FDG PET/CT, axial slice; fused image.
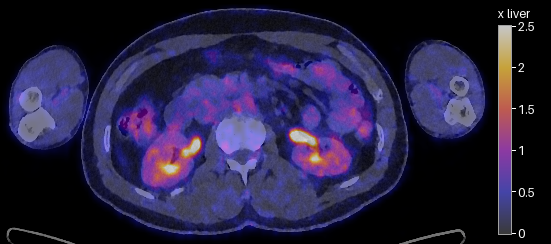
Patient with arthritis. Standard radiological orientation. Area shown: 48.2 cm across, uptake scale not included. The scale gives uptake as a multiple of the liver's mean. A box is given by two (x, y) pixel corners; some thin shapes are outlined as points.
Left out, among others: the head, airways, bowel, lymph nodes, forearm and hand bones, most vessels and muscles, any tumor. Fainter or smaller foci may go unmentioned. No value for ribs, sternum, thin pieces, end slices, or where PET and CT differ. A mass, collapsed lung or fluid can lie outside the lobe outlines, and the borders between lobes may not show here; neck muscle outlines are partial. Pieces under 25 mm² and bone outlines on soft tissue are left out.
Abdominal level.
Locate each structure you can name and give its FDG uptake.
Outlined structures:
- Left kidney: (293, 138)-(350, 175); about 1.2 x liver
- Right kidney: (140, 131)-(192, 186); about 1.3 x liver
- Pancreas: (183, 75)-(224, 98); about 0.6 x liver
- Aorta: (236, 95)-(253, 110); about 0.9 x liver
- IVC: (194, 98)-(222, 123); about 0.7 x liver
- Left paraspinal muscles: (250, 168)-(315, 216); about 0.2 x liver
- Right paraspinal muscles: (169, 172)-(241, 219); about 0.2 x liver
- Left psoas muscle: (267, 132)-(275, 153)
- Right psoas muscle: (205, 137)-(218, 161)
- Vertebra: (216, 124)-(265, 152) and (230, 161)-(255, 186)
- Right ribs: (104, 126)-(109, 151) and (172, 188)-(184, 195) and (136, 189)-(154, 198)
- Left ribs: (373, 89)-(381, 101) and (378, 126)-(383, 151) and (341, 177)-(357, 187)
On PET there is increased uptake at (290, 130)-(315, 145) and (310, 154)-(319, 161), in or next to the left kidney (brightest of these: peak above the display maximum of 2.5 x liver). Increased uptake in or close to the right kidney lies at (162, 164)-(177, 173) and (183, 139)-(200, 156); highest among them: peak above the display maximum of 2.5 x liver.